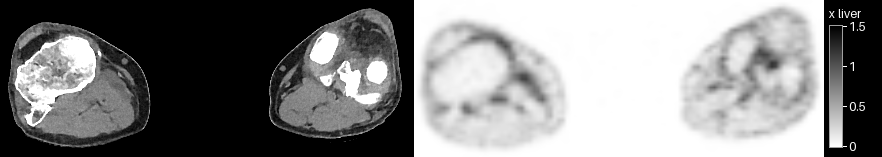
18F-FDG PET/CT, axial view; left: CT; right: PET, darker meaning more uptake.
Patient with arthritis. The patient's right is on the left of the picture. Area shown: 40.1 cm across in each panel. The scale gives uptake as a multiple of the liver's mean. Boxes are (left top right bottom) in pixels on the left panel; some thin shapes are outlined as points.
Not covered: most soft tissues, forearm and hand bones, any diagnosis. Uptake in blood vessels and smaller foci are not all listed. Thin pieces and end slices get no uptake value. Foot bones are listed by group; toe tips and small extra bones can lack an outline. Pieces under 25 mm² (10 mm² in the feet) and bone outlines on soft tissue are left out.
Knee region.
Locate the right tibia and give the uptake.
At (15 36 96 105); mean uptake 0.1 times the liver's away from the focus.
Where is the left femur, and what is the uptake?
At (310 32 340 65) and (367 60 387 83); mean uptake 0.2 times the liver's.
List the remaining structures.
Right fibula: (23 104 51 126); mean uptake 0.2 times the liver's
Left tibia: (316 60 381 105)
Focal uptake in the left knee region, next to the left tibia, at (340 48 365 69): peak uptake 1.2 times the liver's mean. There is a focus of increased uptake at the edge of the right tibia (peak uptake 1.0 times the liver's mean), at (75 36 95 51). Blood vessels and other physiologic uptake can look like this, as can disease.